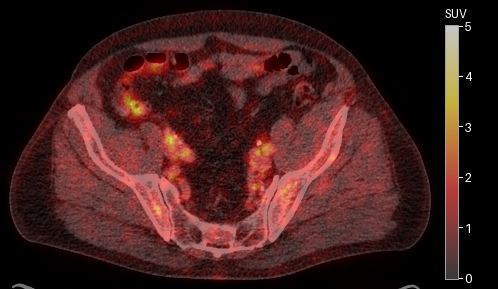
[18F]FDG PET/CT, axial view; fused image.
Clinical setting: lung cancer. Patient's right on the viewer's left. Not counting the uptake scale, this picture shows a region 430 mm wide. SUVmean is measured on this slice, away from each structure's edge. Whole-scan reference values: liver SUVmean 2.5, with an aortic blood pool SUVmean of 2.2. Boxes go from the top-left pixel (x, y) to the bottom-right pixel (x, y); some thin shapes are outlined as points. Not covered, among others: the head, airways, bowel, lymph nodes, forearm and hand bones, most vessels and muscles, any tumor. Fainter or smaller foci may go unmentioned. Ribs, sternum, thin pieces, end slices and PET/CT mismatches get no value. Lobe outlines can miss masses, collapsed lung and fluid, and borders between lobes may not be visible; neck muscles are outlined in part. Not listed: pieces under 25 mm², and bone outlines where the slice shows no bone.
Pelvic level.
The left iliac artery is at (264, 143) to (269, 153). The right iliac artery is at outline (165, 127) (169, 127) (174, 131) (175, 135) (191, 151) (191, 156) (181, 155) (181, 151) (175, 143) (165, 136). The left iliac vein is at (253, 154) to (271, 170), mean SUV 1.7, below the liver. The right iliac vein is at (164, 140) to (178, 158). Right paraspinal muscles: (189, 248) to (208, 256). The left gluteus maximus is at (264, 197) to (392, 263), mean SUV 0.6. Right gluteus maximus, outline (59, 205) (91, 211) (122, 227) (161, 240) (177, 259) (172, 264) (158, 263) (82, 238) (62, 223) (56, 212), mean SUV 0.6. Left gluteus medius (301, 123) to (388, 216): mean SUV 0.9. Right gluteus medius, (53, 137) to (143, 219), mean SUV 0.9. Left gluteus minimus, outline (350, 114) (365, 117) (368, 120) (366, 129) (358, 137) (348, 161) (329, 178) (315, 184) (316, 177) (338, 155) (344, 123), mean SUV 1.0. Right gluteus minimus, outline (65, 125) (75, 128) (92, 159) (126, 189) (119, 189) (99, 178) (82, 164) (65, 135), mean SUV 1.0. Left iliopsoas muscle, (269, 97) to (341, 170), mean SUV 0.9. Right iliopsoas muscle (93, 113) to (161, 172): mean SUV 1.0. Left iliac bone outline (344, 105) (348, 110) (337, 155) (311, 180) (288, 223) (272, 241) (267, 213) (276, 192) (276, 182) (289, 171) (303, 167) (315, 155) (330, 123): mean SUV 1.6. Right iliac bone, outline (78, 103) (83, 105) (101, 146) (110, 157) (128, 170) (155, 174) (160, 180) (157, 186) (168, 210) (169, 235) (166, 238) (156, 229) (135, 191) (105, 172) (88, 153) (81, 131) (68, 116) (68, 111), mean SUV 1.4. Sacrum outline (161, 180) (171, 183) (177, 191) (178, 204) (201, 222) (234, 225) (236, 242) (249, 235) (253, 225) (244, 223) (244, 220) (259, 209) (265, 191) (275, 183) (266, 208) (266, 239) (261, 246) (233, 250) (220, 256) (213, 255) (211, 250) (192, 246) (182, 249) (170, 236) (172, 220) (159, 186): mean SUV 1.2.